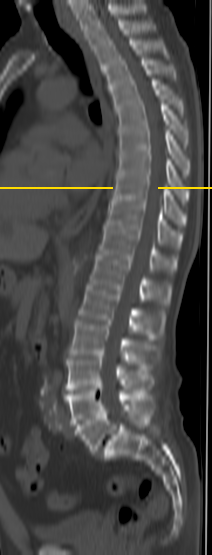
The yellow line on this side view shows where the following axial slice lies.
Level: T9.
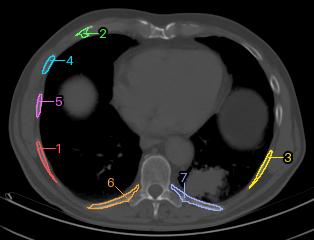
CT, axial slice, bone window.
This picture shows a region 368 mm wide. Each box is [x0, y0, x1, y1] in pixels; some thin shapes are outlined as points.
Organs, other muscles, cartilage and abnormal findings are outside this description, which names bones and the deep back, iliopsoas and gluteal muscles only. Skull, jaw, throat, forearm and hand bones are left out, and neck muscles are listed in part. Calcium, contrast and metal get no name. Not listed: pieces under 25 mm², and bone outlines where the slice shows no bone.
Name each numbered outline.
1: right 8th rib
2: right 5th rib
3: left 8th rib
4: right 6th rib
5: right 7th rib
6: right 9th rib
7: left 9th rib
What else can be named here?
Part of T8: [153, 202, 158, 214]
T9 vertebra: [128, 156, 181, 207]
Left 5th rib: [244, 44, 262, 60]
Left 6th rib: [270, 76, 279, 93]
Left 7th rib: [276, 105, 281, 125]
Sternum: [146, 25, 169, 38]
Left deep back muscles: [160, 203, 200, 219]
Right deep back muscles: [113, 202, 151, 218]